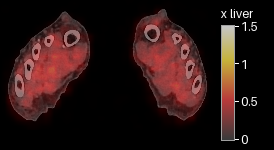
[18F]FDG PET/CT, transverse slice; fused image.
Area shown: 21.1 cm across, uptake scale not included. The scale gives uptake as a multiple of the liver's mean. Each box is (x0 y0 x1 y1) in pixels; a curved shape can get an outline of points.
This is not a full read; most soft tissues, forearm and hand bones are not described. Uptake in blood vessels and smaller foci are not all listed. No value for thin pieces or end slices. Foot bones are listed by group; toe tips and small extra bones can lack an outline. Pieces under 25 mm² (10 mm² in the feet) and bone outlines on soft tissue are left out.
The slice passes through the ankles or feet.
Left metatarsal bones outline 175,32 180,34 181,41 189,46 189,56 194,62 191,77 187,77 185,73 185,60 181,56 181,45 178,42 176,44 173,39 and (144 23 160 41) and (192 75 201 93): mean uptake 0.2 times the liver's. Right metatarsal bones outline 50,34 54,37 52,42 49,45 43,44 40,48 32,65 31,77 25,81 20,97 15,90 15,75 23,73 24,63 32,53 33,45 43,43 44,38 and (63 29 80 45): mean uptake 0.2 times the liver's.